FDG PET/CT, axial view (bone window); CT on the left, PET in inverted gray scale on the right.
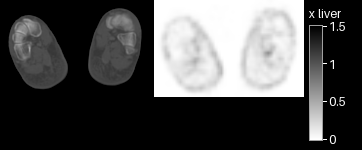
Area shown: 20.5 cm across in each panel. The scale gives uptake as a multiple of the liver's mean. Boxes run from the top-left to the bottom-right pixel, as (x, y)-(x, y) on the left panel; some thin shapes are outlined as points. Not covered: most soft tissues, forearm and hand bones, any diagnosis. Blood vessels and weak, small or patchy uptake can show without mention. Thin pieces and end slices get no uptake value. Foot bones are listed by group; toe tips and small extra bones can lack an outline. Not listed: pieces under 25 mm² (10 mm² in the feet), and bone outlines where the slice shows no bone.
Ankle or foot level.
[{"structure": "left tarsal bones", "location": "(106, 12)-(135, 53)", "uptake": "mean uptake 0.1 times the liver's"}, {"structure": "right tarsal bones", "location": "(12, 18)-(40, 62)", "uptake": "mean uptake 0.1 times the liver's"}]